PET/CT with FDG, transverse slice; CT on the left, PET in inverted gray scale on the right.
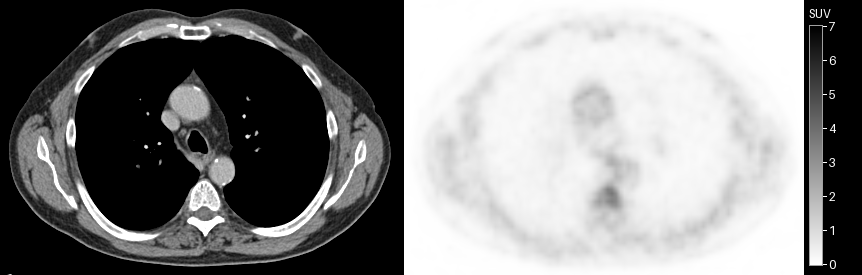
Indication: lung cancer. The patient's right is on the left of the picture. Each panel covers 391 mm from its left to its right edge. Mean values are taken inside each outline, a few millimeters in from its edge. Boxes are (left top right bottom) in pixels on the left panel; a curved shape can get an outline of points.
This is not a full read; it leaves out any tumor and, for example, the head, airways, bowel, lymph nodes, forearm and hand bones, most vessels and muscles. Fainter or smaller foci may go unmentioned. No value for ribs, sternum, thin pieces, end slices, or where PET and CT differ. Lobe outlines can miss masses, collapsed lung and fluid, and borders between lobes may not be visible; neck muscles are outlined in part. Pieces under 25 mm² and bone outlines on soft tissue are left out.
Thoracic level.
| Structure | Location | Uptake |
|---|---|---|
| lower lobe of the left lung | (224 169 323 225) | mean SUV 0.3 |
| upper lobe of the left lung | (195 37 328 176) | mean SUV 0.3 |
| upper lobe of the right lung | (76 40 197 228) | mean SUV 0.3 |
| aorta | (170 86 209 120) and (210 157 235 185) | mean SUV 1.4 |
| left paraspinal muscles | (210 225 245 245) | mean SUV 1.1 |
| right paraspinal muscles | (166 226 200 248) | mean SUV 0.8 |
| left scapula | outline 361,141 365,145 364,159 355,166 340,195 325,206 326,202 346,181 354,165 357,146 | - |
| right scapula | outline 40,138 47,147 48,157 54,167 58,183 68,195 72,196 74,206 57,188 49,164 39,157 37,146 | - |
| sternum | (179 25 209 38) | - |
| vertebra | (189 181 220 210) and (187 215 223 234) | mean SUV 2.8 |
| right ribs | (119 37 132 47) and (75 68 92 93) and (67 120 75 147) and outline 79,186 112,225 129,234 159,234 145,239 127,239 110,233 90,213 | - |
| left ribs | (261 39 274 47) and (303 66 320 88) and (327 112 336 137) and outline 329,178 325,196 314,213 299,227 275,236 251,230 277,228 299,217 | - |